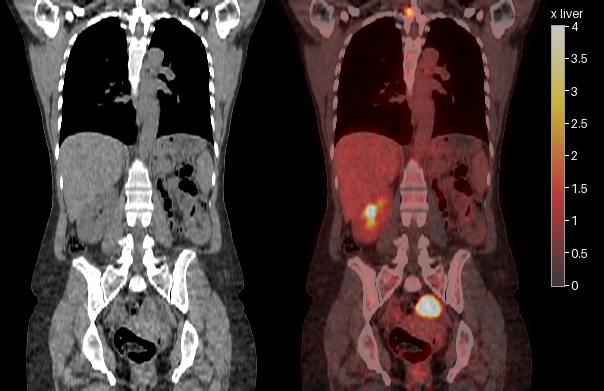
18F-FDG PET/CT, coronal slice; CT on the left, PET fused with CT on the right.
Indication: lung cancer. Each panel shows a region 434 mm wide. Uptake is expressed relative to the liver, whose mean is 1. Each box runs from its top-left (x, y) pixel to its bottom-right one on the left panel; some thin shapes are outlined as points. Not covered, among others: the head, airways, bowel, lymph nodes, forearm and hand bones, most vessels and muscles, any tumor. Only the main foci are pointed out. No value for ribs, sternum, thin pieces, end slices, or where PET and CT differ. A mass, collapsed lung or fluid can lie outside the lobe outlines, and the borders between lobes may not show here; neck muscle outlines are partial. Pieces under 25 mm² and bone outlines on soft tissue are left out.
The plane lies in the middle of the trunk.
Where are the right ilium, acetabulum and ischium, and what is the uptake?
Outline (77, 256) (82, 256) (82, 259) (89, 266) (98, 269) (99, 272) (99, 287) (104, 306) (96, 313) (93, 324) (102, 347) (102, 359) (105, 368) (115, 378) (115, 384) (110, 384) (105, 371) (101, 371) (100, 368) (93, 368) (92, 363) (83, 352) (83, 338) (91, 324) (91, 319) (88, 312) (89, 294) (86, 278) (73, 265) (73, 260) (76, 260); mean uptake 0.7 times the liver's.
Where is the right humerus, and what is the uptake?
At (34, 0) to (58, 27); mean uptake 0.2 times the liver's.
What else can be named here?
Right scapula: (44, 19) to (58, 37) and (66, 13) to (72, 21)
Left humerus: (215, 0) to (239, 27); mean uptake 0.2 times the liver's
Right ribs: outline (103, 13) (117, 13) (117, 15) (108, 15) (107, 18) (100, 18) (99, 21) (95, 21) (94, 24) (89, 24) (87, 27) (88, 22) (91, 22) (92, 19) (96, 19) (97, 16) (102, 16) and (122, 22) to (126, 27) and (70, 34) to (75, 43) and (64, 50) to (69, 58) and (60, 66) to (64, 74) and (59, 81) to (63, 90) and (58, 97) to (61, 108) and (58, 116) to (61, 130) and (56, 144) to (58, 159) and (60, 175) to (62, 187)
Pancreas: (157, 160) to (170, 171); mean uptake 0.6 times the liver's
Left gluteus maximus: (209, 297) to (230, 390); mean uptake 0.3 times the liver's
Right gluteus medius: (64, 269) to (86, 318); mean uptake 0.3 times the liver's
Left gluteus medius: (188, 263) to (210, 321); mean uptake 0.3 times the liver's
Left clavicle: (190, 9) to (198, 18)
Left scapula: (215, 22) to (229, 40) and (202, 13) to (207, 21); mean uptake 0.5 times the liver's
Stomach: (155, 135) to (206, 155); mean uptake 0.5 times the liver's
Right lower lobe: (59, 66) to (134, 143); mean uptake 0.3 times the liver's
Right kidney: (77, 191) to (115, 240); mean uptake 1.5 times the liver's
Liver: (60, 131) to (123, 221); mean uptake on this slice 1.1 times the whole liver's mean
Right upper lobe: (64, 19) to (126, 80); mean uptake 0.2 times the liver's
Right adrenal gland: (121, 163) to (124, 174)
Left ribs: (157, 13) to (169, 18) and (182, 22) to (193, 30) and (149, 25) to (154, 30) and (201, 38) to (206, 46) and (207, 53) to (211, 62) and (209, 69) to (213, 77) and (209, 81) to (213, 93) and (210, 97) to (214, 108) and (211, 116) to (214, 130) and (215, 144) to (217, 155) and (212, 172) to (214, 184)
Right deep back muscles: (118, 0) to (132, 12)
Right clavicle: (73, 6) to (82, 15)
Aorta: (140, 91) to (158, 155) and (148, 47) to (163, 74); mean uptake 0.7 times the liver's
Pulmonary artery: (160, 69) to (174, 80)
Left ilium: (171, 250) to (195, 312); mean uptake 0.7 times the liver's
Right psoas: (103, 194) to (124, 252); mean uptake 0.5 times the liver's
Left upper lobe: (149, 19) to (208, 90); mean uptake 0.2 times the liver's
Sacrum: (100, 266) to (126, 302) and (147, 266) to (172, 299) and (129, 275) to (145, 290); mean uptake 0.7 times the liver's
Right gluteus maximus: (50, 303) to (70, 371); mean uptake 0.3 times the liver's
Left lower lobe: (157, 78) to (211, 140); mean uptake 0.3 times the liver's
Spleen: (196, 150) to (211, 193); mean uptake 0.6 times the liver's
Vertebrae (parts of 14 levels): (135, 0) to (140, 5) and (133, 6) to (145, 15) and (119, 9) to (137, 24) and (141, 13) to (156, 24) and (129, 25) to (134, 30) and (144, 25) to (148, 33) and (129, 38) to (145, 52) and (128, 50) to (143, 65) and (128, 66) to (140, 77) and (130, 78) to (137, 90) and (132, 160) to (143, 168) and (126, 169) to (150, 187) and (125, 191) to (152, 209) and (127, 213) to (151, 224) and (119, 235) to (132, 246) and (144, 235) to (153, 246) and (117, 247) to (131, 265) and (143, 247) to (164, 265); mean uptake 0.8 times the liver's
Left psoas: (152, 194) to (170, 243); mean uptake 0.2 times the liver's
Left hip bone: (172, 322) to (197, 381); mean uptake 0.6 times the liver's
Left deep back muscles: (144, 0) to (154, 8)
On PET there is increased uptake at (88, 200) to (107, 227), in or next to the right kidney (peak over 4 x liver, where the scale ends).
Focal uptake in the lower neck, near the midline, next to the right deep back muscles and the spine, at (128, 6) to (135, 15): peak uptake 2.7 times the liver's mean. At the edge of a vertebra, degenerative change or muscle can take up FDG; infection, inflammation or a tumor can look the same.
There is increased uptake outside the named organs at (140, 294) to (165, 318) (peak over 4 x liver, where the scale ends).